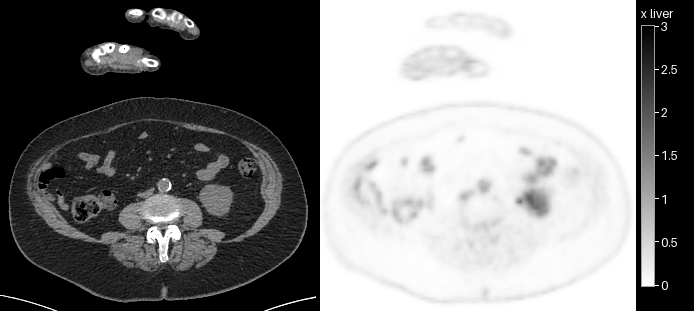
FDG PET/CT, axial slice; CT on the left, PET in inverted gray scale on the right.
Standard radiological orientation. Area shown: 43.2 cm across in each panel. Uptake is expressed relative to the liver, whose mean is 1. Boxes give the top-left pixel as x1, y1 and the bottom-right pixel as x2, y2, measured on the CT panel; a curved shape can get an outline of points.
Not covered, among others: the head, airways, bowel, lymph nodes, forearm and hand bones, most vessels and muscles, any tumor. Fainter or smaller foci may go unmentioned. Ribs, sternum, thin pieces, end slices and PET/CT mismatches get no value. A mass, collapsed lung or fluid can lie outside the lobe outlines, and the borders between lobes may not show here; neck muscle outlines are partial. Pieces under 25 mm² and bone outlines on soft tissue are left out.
Abdomen.
Anatomy and uptake:
Left kidney: x1=198 y1=184 x2=233 y2=217; mean uptake 1.2 times the liver's
Aorta: x1=156 y1=180 x2=169 y2=191; mean uptake 0.8 times the liver's
Inferior vena cava: x1=141 y1=189 x2=152 y2=196
Left deep back muscles: x1=170 y1=235 x2=212 y2=268; mean uptake 0.2 times the liver's
Right deep back muscles: x1=113 y1=238 x2=157 y2=268; mean uptake 0.2 times the liver's
Left psoas: x1=182 y1=200 x2=201 y2=225; mean uptake 0.2 times the liver's
Right psoas: x1=121 y1=203 x2=141 y2=228; mean uptake 0.2 times the liver's
Vertebrae (parts of two levels): x1=152 y1=213 x2=177 y2=221 and x1=168 y1=225 x2=180 y2=238 and x1=147 y1=227 x2=155 y2=241 and x1=151 y1=229 x2=176 y2=261; mean uptake 0.3 times the liver's